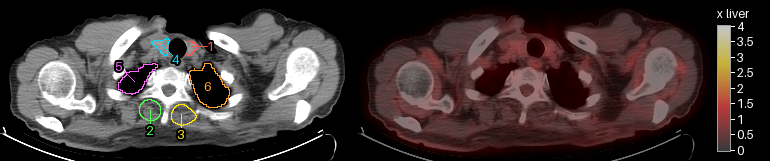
FDG PET/CT, axial view; left: CT; right: fused PET/CT.
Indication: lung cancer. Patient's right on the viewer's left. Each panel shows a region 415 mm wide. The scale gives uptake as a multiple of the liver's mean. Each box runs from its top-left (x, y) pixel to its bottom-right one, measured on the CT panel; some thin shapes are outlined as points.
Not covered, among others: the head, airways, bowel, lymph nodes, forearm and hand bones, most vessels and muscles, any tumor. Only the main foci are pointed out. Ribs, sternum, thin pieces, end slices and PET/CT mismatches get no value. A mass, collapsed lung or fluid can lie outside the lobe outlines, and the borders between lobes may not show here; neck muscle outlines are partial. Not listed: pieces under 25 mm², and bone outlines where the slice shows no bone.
Lower neck and top of the chest.
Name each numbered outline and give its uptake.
1: left thyroid lobe
2: right deep back muscles, mean uptake 0.4 times the liver's
3: left deep back muscles, mean uptake 0.4 times the liver's
4: right thyroid lobe
5: right upper lobe
6: left upper lobe, mean uptake 0.3 times the liver's
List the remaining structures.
Left clavicle: (211, 33) to (238, 53)
Right clavicle: (110, 28) to (139, 63); mean uptake 0.2 times the liver's
Left humerus: (286, 47) to (318, 85); mean uptake 0.1 times the liver's
Right humerus: (39, 61) to (75, 106); mean uptake 0.1 times the liver's
Left scapula: (269, 75) to (305, 99) and (295, 100) to (310, 122); mean uptake 0.2 times the liver's
Right scapula: (60, 95) to (95, 112) and (37, 117) to (62, 131); mean uptake 0.3 times the liver's
Vertebrae (parts of two levels): (157, 67) to (183, 81) and (140, 80) to (190, 101) and (160, 99) to (173, 122)
Right ribs: (113, 68) to (124, 79) and (147, 72) to (154, 84) and (110, 90) to (124, 99)
Left ribs: (221, 72) to (232, 84) and (185, 75) to (190, 88) and (228, 95) to (240, 106) and (197, 108) to (229, 119)